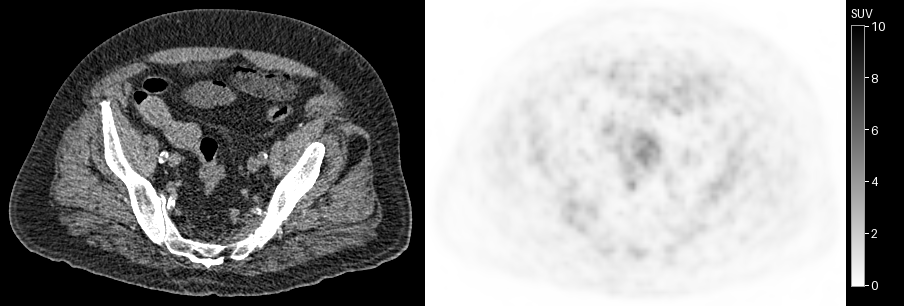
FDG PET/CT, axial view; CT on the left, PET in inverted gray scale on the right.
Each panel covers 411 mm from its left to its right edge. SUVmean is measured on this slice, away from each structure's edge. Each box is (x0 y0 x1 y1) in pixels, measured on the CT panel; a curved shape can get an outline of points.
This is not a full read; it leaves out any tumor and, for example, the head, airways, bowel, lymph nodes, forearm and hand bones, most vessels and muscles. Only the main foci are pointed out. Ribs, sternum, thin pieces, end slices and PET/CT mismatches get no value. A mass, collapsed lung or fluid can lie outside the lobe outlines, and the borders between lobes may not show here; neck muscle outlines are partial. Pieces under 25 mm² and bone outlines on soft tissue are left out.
Pelvic level.
On this slice:
- Left iliac artery: (258 151 266 162)
- Right iliac artery: (158 152 168 162)
- Left external iliac vein: (247 157 262 171)
- Right iliac vein: (167 154 180 166)
- Left gluteus maximus: (253 228 366 270); SUVmean about 0.5
- Right gluteus maximus: (61 212 165 267); SUVmean about 0.6
- Left gluteus medius: (295 160 371 228); SUVmean about 0.7
- Right gluteus medius: (55 123 132 219); SUVmean about 0.7
- Left gluteus minimus: outline 332,141 342,146 342,168 320,196 303,203 304,195 323,173 327,147; SUVmean about 0.9
- Right gluteus minimus: outline 93,114 99,117 103,157 122,183 122,191 110,185 90,159 84,123; SUVmean about 0.7
- Left iliopsoas: (269 117 322 174); SUVmean about 0.8
- Right iliopsoas: (115 114 157 174); SUVmean about 0.8
- Left ilium: outline 315,141 323,144 323,156 313,185 297,200 272,236 258,245 253,235 269,210 275,189 307,146; SUVmean about 1.6
- Right ilium: outline 103,101 111,109 123,156 151,184 159,198 165,228 160,242 150,239 141,227 133,211 129,189 106,160; SUVmean about 1.5
- Sacrum: outline 163,204 166,217 184,240 225,246 220,251 222,262 207,267 202,262 193,262 188,256 172,253 164,242 166,220 and (230 235 256 259); SUVmean about 1.3
Further areas of uptake in the abdomen or pelvis: (213 150 221 160) and (223 141 227 146); brightest of these: peak SUV 4.5 in this picture.